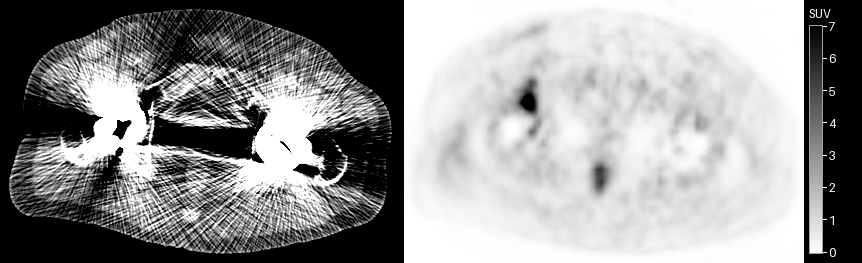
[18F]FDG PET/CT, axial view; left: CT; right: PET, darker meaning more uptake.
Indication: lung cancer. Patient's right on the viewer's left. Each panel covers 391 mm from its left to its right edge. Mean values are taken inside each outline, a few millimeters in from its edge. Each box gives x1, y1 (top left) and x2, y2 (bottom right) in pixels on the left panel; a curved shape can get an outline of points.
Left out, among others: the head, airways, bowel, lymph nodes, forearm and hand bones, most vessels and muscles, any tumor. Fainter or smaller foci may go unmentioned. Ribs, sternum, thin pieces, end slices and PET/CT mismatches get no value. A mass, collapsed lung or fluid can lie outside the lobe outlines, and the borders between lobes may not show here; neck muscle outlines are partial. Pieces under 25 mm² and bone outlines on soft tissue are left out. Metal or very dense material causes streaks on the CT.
The slice passes through the pelvis.
| Structure | Location | Uptake |
|---|---|---|
| right femoral artery | x1=129 y1=56 x2=138 y2=64 | - |
| right femoral vein | x1=141 y1=60 x2=149 y2=69 | - |
| left gluteus maximus | x1=210 y1=202 x2=323 y2=236 | mean SUV 0.8 |
| right gluteus maximus | outline 59,171 75,174 90,187 143,194 163,211 166,224 149,229 95,204 56,195 47,187 47,177 | mean SUV 0.8 |
| left pelvic bone | x1=238 y1=156 x2=297 y2=189 and outline 236,76 242,77 247,87 270,103 289,105 295,111 295,118 270,121 267,118 270,107 266,102 252,102 248,109 238,107 235,87 230,81 | mean SUV 1.3 |
| right pelvic bone | x1=106 y1=85 x2=158 y2=178 and x1=159 y1=74 x2=182 y2=92 | mean SUV 1.2 away from the focus |
| coccyx or lowest sacrum | x1=184 y1=211 x2=195 y2=219 | - |
| left femur | x1=253 y1=121 x2=314 y2=168 and x1=315 y1=165 x2=345 y2=186 | mean SUV 0.6 |
| right femur | x1=61 y1=98 x2=149 y2=166 | mean SUV 0.7 |
A focus of increased uptake lies at the edge of the right pelvic bone, at x1=114 y1=80 x2=132 y2=113; peak above the display maximum of SUV 7.
There is also increased uptake at x1=191 y1=165 x2=201 y2=188 (SUV up to 5.6 here), outside the named organs.